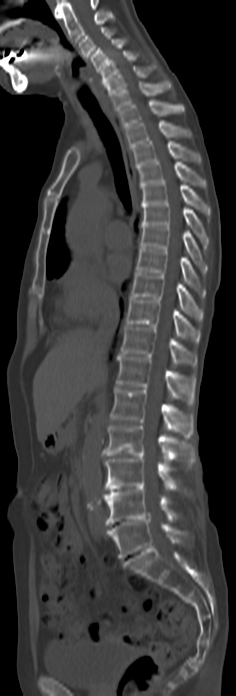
CT, side view through the middle of the spine, bone window.
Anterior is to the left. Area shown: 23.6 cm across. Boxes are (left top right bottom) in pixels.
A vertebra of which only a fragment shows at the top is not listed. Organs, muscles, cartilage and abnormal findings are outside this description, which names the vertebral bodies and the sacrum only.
The vertebral bodies shown are:
- C1: (54 6 60 17) (front arch)
- C2: (59 0 85 41) (only partly shown)
- C3: (80 39 94 55)
- C4: (92 52 105 66)
- C5: (100 63 116 78)
- C6: (106 77 125 92)
- C7: (112 91 130 107)
- T1: (121 108 139 124)
- T2: (127 126 147 144)
- T3: (134 144 155 164)
- T4: (139 165 162 184)
- T5: (142 183 167 203)
- T6: (143 204 170 224)
- T7: (142 225 170 248)
- T8: (138 249 167 272)
- T9: (134 275 164 298)
- T10: (128 300 159 325)
- T11: (123 327 156 353)
- T12: (118 357 150 386)
- L1: (112 390 146 419)
- L2: (109 426 142 452)
- L3: (108 459 142 488)
- L4: (108 489 146 521)
- L5: (112 519 151 554)
- Sacrum and coccyx: (123 543 216 686)